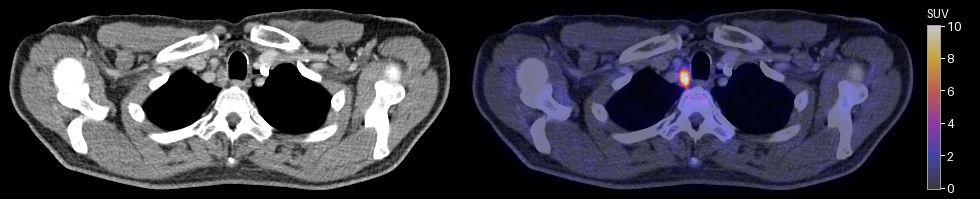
[18F]FDG PET/CT, axial slice; CT on the left, PET fused with CT on the right.
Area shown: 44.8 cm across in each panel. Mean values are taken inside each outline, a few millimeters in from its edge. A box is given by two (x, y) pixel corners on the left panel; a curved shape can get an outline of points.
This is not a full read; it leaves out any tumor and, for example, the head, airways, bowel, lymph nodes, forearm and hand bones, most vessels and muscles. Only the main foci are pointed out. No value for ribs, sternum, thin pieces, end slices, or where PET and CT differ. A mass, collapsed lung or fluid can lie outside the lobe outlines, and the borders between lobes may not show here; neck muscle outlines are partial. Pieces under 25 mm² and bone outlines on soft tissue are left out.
Lower neck and top of the chest.
[{"structure": "left upper lobe", "location": "(250, 65)-(329, 133)", "uptake": "SUVmean 0.4"}, {"structure": "right upper lobe", "location": "(145, 71)-(214, 128)", "uptake": "SUVmean 0.4"}, {"structure": "left deep back muscles", "location": "(236, 137)-(272, 161)", "uptake": "SUVmean 0.7"}, {"structure": "right deep back muscles", "location": "(193, 134)-(226, 159)", "uptake": "SUVmean 0.7"}, {"structure": "left clavicle", "location": "(252, 26)-(300, 50)", "uptake": "SUVmean 0.6"}, {"structure": "right clavicle", "location": "(156, 35)-(217, 62)", "uptake": "SUVmean 0.5"}, {"structure": "left humerus", "location": "(381, 65)-(400, 82)"}, {"structure": "right humerus", "location": "(52, 57)-(87, 93)", "uptake": "SUVmean 0.6"}, {"structure": "left scapula", "location": "(362, 79)-(404, 158)", "uptake": "SUVmean 1.2"}, {"structure": "right scapula", "location": "outline (86, 84) (90, 99) (108, 109) (103, 119) (83, 123) (81, 133) (86, 151) (80, 152) (73, 147) (67, 134) (67, 127) (78, 113) (64, 105) (57, 94) (76, 92)", "uptake": "SUVmean 1.1"}, {"structure": "vertebrae (parts of two levels)", "location": "(215, 88)-(251, 111) and (199, 114)-(266, 141)", "uptake": "SUVmean 2.1"}, {"structure": "right ribs", "location": "(150, 74)-(167, 90) and (130, 105)-(143, 121) and outline (212, 112) (212, 117) (197, 133) (167, 142) (158, 141) (151, 136) (186, 128)"}, {"structure": "left ribs", "location": "(298, 63)-(320, 81) and (332, 92)-(343, 110) and (251, 108)-(271, 133) and (307, 126)-(335, 141)"}]
A focus of increased uptake lies in the lower neck or upper chest, near the midline, next to the spine, at (214, 67)-(228, 90); peak above SUV 10, the top of the scale.